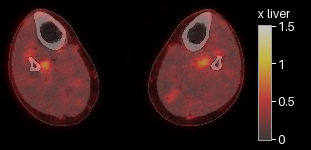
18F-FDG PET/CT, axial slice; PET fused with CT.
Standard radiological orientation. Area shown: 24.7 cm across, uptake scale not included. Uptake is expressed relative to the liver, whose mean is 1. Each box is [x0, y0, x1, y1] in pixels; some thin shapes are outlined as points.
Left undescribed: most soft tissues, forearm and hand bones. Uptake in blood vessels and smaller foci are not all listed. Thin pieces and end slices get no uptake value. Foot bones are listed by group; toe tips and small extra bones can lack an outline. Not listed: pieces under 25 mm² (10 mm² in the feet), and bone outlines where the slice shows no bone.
The slice passes through the lower legs.
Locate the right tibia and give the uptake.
At [33, 11, 65, 50]; mean uptake 0.1 times the liver's.
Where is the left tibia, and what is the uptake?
At [182, 11, 212, 52]; mean uptake 0.1 times the liver's.
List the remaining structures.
Left fibula: [211, 56, 221, 70]
Right fibula: [29, 57, 40, 70]